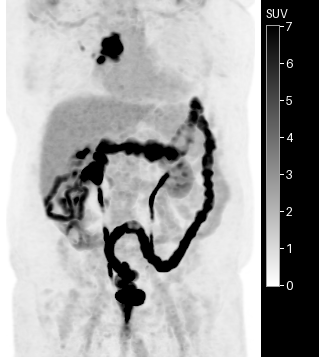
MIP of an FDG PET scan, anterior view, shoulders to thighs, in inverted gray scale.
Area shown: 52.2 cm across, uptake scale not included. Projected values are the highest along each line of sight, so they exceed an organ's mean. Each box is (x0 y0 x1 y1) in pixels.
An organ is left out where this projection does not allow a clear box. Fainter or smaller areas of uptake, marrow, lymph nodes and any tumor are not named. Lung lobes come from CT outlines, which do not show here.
| Structure | Location | Uptake |
|---|---|---|
| liver | (39 96 157 207) | projected value about SUV 2.5 |
| right kidney | (61 136 100 206) | peak above SUV 7, the top of the scale |
| left kidney | (150 140 195 202) | peak above SUV 7, the top of the scale |
| urinary bladder | (113 287 147 309) | peak above SUV 7, the top of the scale |
Increased uptake in the chest, near the midline covers (94 31 124 64) (peak above SUV 7, the top of the scale). An area of increased uptake lies in the lower chest or upper abdomen, left of the midline, covering (186 96 203 129); peak above SUV 7, the top of the scale. There is a focus of increased uptake at the level of the lower neck, 13 cm right of the midline (peak SUV 3.5 in this picture), at (48 0 56 5).
Further areas of uptake project over the abdomen or pelvis at (103 114 215 291), (43 172 88 221), (117 301 133 330), (65 220 80 234) and (78 169 81 172); highest among them: peak above SUV 7, the top of the scale.